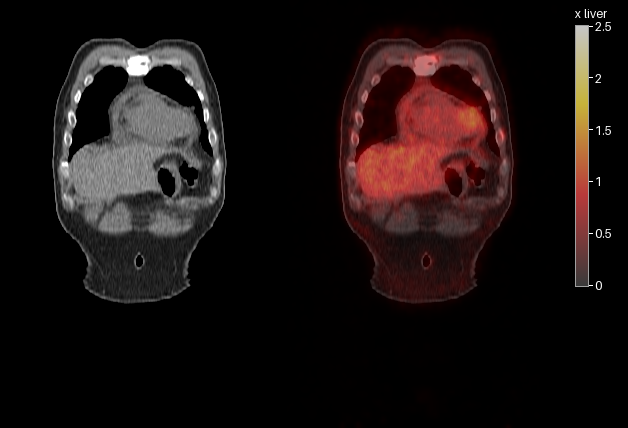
PET/CT with FDG, coronal view; left: CT; right: fused PET/CT.
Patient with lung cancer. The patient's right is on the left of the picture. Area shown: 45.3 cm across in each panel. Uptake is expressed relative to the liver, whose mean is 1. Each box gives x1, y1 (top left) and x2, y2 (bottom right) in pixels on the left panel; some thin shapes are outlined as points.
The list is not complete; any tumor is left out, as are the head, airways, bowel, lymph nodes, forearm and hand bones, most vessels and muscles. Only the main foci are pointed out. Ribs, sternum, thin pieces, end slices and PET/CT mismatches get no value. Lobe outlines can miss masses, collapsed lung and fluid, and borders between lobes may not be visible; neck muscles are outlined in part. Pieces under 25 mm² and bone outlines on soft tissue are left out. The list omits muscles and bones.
The plane lies in the front part of the trunk.
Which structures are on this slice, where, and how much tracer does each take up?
Liver x1=70 y1=144 x2=167 y2=202: here 0.9 times the whole liver's mean. The right middle lobe is at x1=70 y1=97 x2=110 y2=152, mean uptake 0.2 times the liver's. Left upper lobe, outline 164,66 169,66 172,72 179,72 187,86 192,87 193,93 196,94 202,112 202,121 210,152 207,152 200,140 203,128 199,116 196,115 195,106 186,105 185,102 178,102 173,96 167,96 166,93 161,93 160,90 155,90 154,86 148,86 146,83 147,75 150,72 153,72 154,69 163,69, mean uptake 0.3 times the liver's. The right upper lobe is at x1=80 y1=69 x2=126 y2=105, mean uptake 0.2 times the liver's. Stomach, x1=156 y1=162 x2=180 y2=196, mean uptake 0.4 times the liver's. Myocardium: x1=169 y1=112 x2=195 y2=136. Left ventricle: x1=178 y1=122 x2=187 y2=133. Right ventricle, x1=126 y1=97 x2=173 y2=143, mean uptake 0.7 times the liver's.